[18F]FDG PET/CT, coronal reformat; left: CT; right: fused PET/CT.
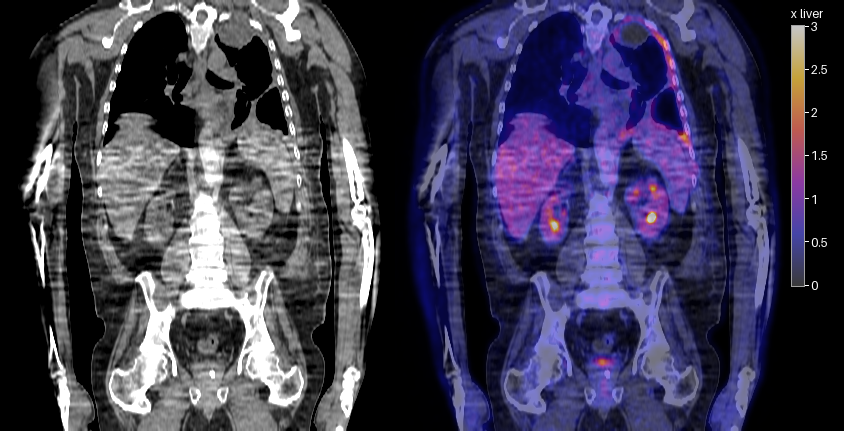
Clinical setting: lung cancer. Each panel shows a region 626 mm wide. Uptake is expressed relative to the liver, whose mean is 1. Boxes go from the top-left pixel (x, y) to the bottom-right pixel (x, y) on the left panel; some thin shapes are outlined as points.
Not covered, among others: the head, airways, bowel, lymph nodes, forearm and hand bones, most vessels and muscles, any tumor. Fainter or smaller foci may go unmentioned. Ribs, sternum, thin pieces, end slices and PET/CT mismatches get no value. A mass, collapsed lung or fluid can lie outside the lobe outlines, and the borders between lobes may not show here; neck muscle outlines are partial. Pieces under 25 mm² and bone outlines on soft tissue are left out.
The plane lies in the back part of the trunk.
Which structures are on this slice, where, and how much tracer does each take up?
[{"structure": "right adrenal gland", "location": "(175, 156) to (181, 165)"}, {"structure": "urinary bladder", "location": "(195, 362) to (219, 371)", "uptake": "peak uptake 2.0 times the liver's mean"}, {"structure": "left kidney", "location": "(228, 178) to (273, 239)", "uptake": "mean uptake 1.3 times the liver's"}, {"structure": "right kidney", "location": "(145, 194) to (173, 243)", "uptake": "mean uptake 1.4 times the liver's"}, {"structure": "liver", "location": "(100, 125) to (179, 243)", "uptake": "mean uptake on this slice 1.1 times the whole liver's mean"}, {"structure": "left lower lobe", "location": "(256, 100) to (287, 133) and (232, 100) to (251, 127)", "uptake": "mean uptake 0.3 times the liver's"}, {"structure": "right lower lobe", "location": "(104, 84) to (193, 146)", "uptake": "mean uptake 0.5 times the liver's"}, {"structure": "right middle lobe", "location": "(116, 84) to (162, 90)"}, {"structure": "left upper lobe", "location": "(216, 34) to (279, 102)", "uptake": "mean uptake 0.3 times the liver's"}, {"structure": "right upper lobe", "location": "(116, 12) to (186, 83)", "uptake": "mean uptake 0.3 times the liver's"}, {"structure": "spleen", "location": "(237, 128) to (294, 211)", "uptake": "mean uptake 0.8 times the liver's"}, {"structure": "left atrium", "location": "(195, 94) to (213, 105)"}, {"structure": "aorta", "location": "(198, 119) to (217, 180) and (207, 50) to (225, 71)", "uptake": "mean uptake 0.8 times the liver's"}, {"structure": "pulmonary artery", "location": "(219, 69) to (234, 80)", "uptake": "mean uptake 0.7 times the liver's"}, {"structure": "left deep back muscles", "location": "(210, 0) to (225, 5)"}, {"structure": "right deep back muscles", "location": "(179, 0) to (196, 8)"}, {"structure": "left gluteus medius", "location": "(269, 284) to (299, 361)", "uptake": "mean uptake 0.3 times the liver's"}, {"structure": "right gluteus medius", "location": "outline (135, 287) (139, 287) (140, 290) (140, 308) (135, 315) (132, 333) (123, 350) (120, 364) (118, 368) (113, 368) (112, 359) (116, 340) (120, 336) (127, 314) (128, 303)", "uptake": "mean uptake 0.3 times the liver's"}, {"structure": "left gluteus minimus", "location": "outline (266, 312) (270, 312) (274, 319) (274, 324) (282, 346) (286, 350) (288, 361) (283, 361) (280, 353) (275, 349) (270, 331) (266, 327)", "uptake": "mean uptake 0.3 times the liver's"}, {"structure": "right gluteus minimus", "location": "outline (140, 312) (146, 312) (147, 315) (144, 336) (138, 349) (128, 359) (124, 368) (119, 368) (119, 365) (127, 355) (127, 350) (130, 349) (133, 343)", "uptake": "mean uptake 0.4 times the liver's"}, {"structure": "left psoas", "location": "(222, 219) to (248, 283)", "uptake": "mean uptake 0.3 times the liver's"}, {"structure": "right iliopsoas", "location": "(155, 225) to (189, 308)", "uptake": "mean uptake 0.3 times the liver's"}, {"structure": "left ilium and acetabulum", "location": "(237, 272) to (273, 374)", "uptake": "mean uptake 0.4 times the liver's"}, {"structure": "left pubic bone", "location": "(216, 387) to (227, 402)"}, {"structure": "right ilium and acetabulum", "location": "(136, 272) to (176, 374)", "uptake": "mean uptake 0.5 times the liver's"}, {"structure": "right pubic bone", "location": "(189, 387) to (199, 405)", "uptake": "mean uptake 0.4 times the liver's"}, {"structure": "sacrum", "location": "(182, 287) to (245, 314)", "uptake": "mean uptake 0.7 times the liver's"}, {"structure": "left femur", "location": "(246, 350) to (303, 405)", "uptake": "mean uptake 0.2 times the liver's"}, {"structure": "right femur", "location": "(109, 353) to (167, 414)", "uptake": "mean uptake 0.3 times the liver's"}, {"structure": "left humerus", "location": "(343, 137) to (365, 221)", "uptake": "mean uptake 0.3 times the liver's"}, {"structure": "right humerus", "location": "(29, 144) to (51, 193)"}, {"structure": "left scapula", "location": "(259, 0) to (299, 40)", "uptake": "mean uptake 0.3 times the liver's"}, {"structure": "right scapula", "location": "outline (127, 0) (130, 3) (150, 3) (150, 5) (144, 11) (136, 11) (135, 15) (128, 15) (127, 18) (124, 18) (117, 25) (111, 46) (104, 46) (104, 37) (107, 37) (114, 30) (119, 21) (121, 15) (120, 3) (126, 3)", "uptake": "mean uptake 0.4 times the liver's"}, {"structure": "vertebrae (parts of 8 levels)", "location": "(193, 3) to (215, 11) and outline (179, 3) (185, 6) (189, 12) (195, 12) (195, 21) (198, 25) (204, 24) (208, 18) (208, 12) (215, 12) (215, 18) (211, 22) (211, 30) (203, 30) (202, 27) (191, 27) (193, 24) (192, 19) (182, 15) and (191, 31) to (208, 46) and (194, 47) to (202, 49) and (192, 197) to (214, 221) and (189, 219) to (222, 243) and (190, 247) to (223, 268) and (187, 269) to (226, 286)", "uptake": "mean uptake 0.7 times the liver's"}, {"structure": "right ribs", "location": "(166, 6) to (175, 8) and (133, 22) to (141, 30) and (121, 44) to (126, 55) and (116, 66) to (120, 71) and (110, 81) to (115, 90) and (104, 103) to (109, 111) and (103, 122) to (106, 133) and (97, 153) to (100, 161) and (98, 187) to (101, 196)"}, {"structure": "left ribs", "location": "(219, 12) to (227, 21) and (251, 19) to (261, 30) and (269, 41) to (274, 49) and (275, 59) to (280, 68) and (278, 75) to (282, 83) and (282, 91) to (287, 99) and (286, 106) to (291, 115) and (290, 122) to (294, 133) and (294, 147) to (298, 158) and (297, 175) to (300, 186)"}]
On PET there is increased uptake at (206, 359) to (207, 364), in or next to the urinary bladder (peak uptake 2.0 times the liver's mean). On PET there is increased uptake at (252, 212) to (261, 221) and (256, 187) to (260, 190), in or next to the left kidney (brightest of these: peak above 3 times the liver's mean, the top of the scale). Increased uptake in or close to the right kidney lies at (155, 219) to (163, 230); peak above 3 times the liver's mean, the top of the scale.
A focus of increased uptake lies in the chest, left of the midline, next to the left lower lobe and a left rib, at (286, 131) to (290, 140); peak uptake 2.2 times the liver's mean. A focus of increased uptake lies in the chest, left of the midline, next to the left upper lobe and a left rib, at (258, 31) to (269, 49); peak uptake 2.1 times the liver's mean. A focus of increased uptake lies in the chest, left of the midline, next to the left upper lobe and a left rib, at (271, 53) to (275, 68); peak uptake 1.8 times the liver's mean.